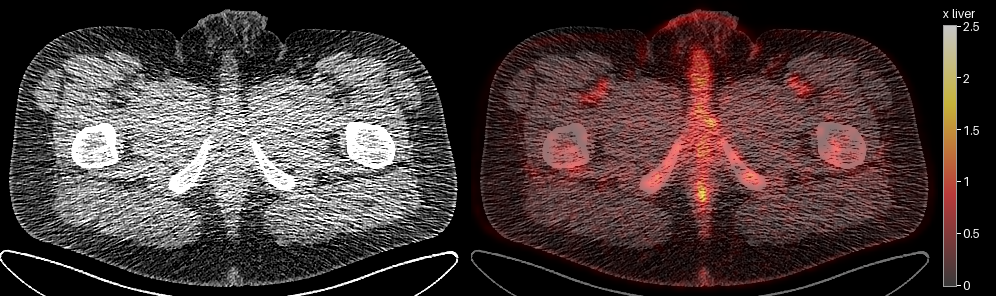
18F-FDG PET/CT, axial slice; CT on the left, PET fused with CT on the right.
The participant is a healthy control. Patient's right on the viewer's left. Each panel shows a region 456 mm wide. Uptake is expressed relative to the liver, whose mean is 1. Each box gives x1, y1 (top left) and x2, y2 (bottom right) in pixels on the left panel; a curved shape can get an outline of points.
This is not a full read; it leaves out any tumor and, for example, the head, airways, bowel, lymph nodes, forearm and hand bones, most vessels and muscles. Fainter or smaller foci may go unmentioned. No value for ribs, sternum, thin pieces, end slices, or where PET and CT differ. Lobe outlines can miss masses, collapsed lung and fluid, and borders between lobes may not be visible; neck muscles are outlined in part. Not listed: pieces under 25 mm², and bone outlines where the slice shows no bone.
Pelvic level.
The left gluteus maximus is at x1=268 y1=173 x2=413 y2=243, mean uptake 0.2 times the liver's. Right gluteus maximus x1=60 y1=178 x2=196 y2=245: mean uptake 0.2 times the liver's. Left inferior pubic (ischiopubic) ramus and ischium outline 251,138 277,169 293,176 296,183 293,188 278,189 269,183 258,168 249,145: mean uptake 0.7 times the liver's. Right inferior pubic (ischiopubic) ramus and ischium, outline 208,136 211,136 210,148 196,182 177,194 169,188 169,180 191,163, mean uptake 0.8 times the liver's. The left femur is at x1=345 y1=121 x2=395 y2=168, mean uptake 0.5 times the liver's. Right femur, x1=71 y1=123 x2=117 y2=168, mean uptake 0.4 times the liver's.